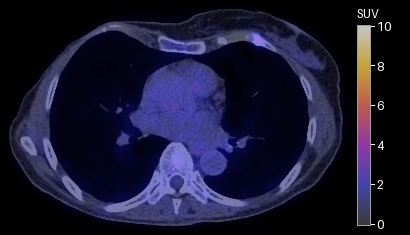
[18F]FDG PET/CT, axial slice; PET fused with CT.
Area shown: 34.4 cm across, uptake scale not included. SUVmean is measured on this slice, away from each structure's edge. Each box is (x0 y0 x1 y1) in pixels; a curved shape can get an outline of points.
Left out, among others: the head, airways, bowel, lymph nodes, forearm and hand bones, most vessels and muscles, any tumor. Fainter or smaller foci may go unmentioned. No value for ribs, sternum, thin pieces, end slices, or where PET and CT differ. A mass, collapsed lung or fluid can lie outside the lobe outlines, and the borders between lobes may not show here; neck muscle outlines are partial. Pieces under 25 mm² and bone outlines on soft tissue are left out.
Chest.
On this slice:
Lower lobe of the left lung: (205 105 308 198); mean SUV 0.5
Lower lobe of the right lung: (52 126 168 201); mean SUV 0.5
Middle lobe of the right lung: (50 43 143 133); mean SUV 0.4
Upper lobe of the left lung: (195 42 306 135); mean SUV 0.4
Upper lobe of the right lung: (87 33 183 81); mean SUV 0.4
Left atrium: (155 109 212 141); mean SUV 1.7
Aorta: (147 71 191 107) and (199 149 226 175); mean SUV 1.9
Right ventricular outflow tract where it becomes the main pulmonary artery: (184 63 215 93); mean SUV 1.6
Left paraspinal muscles: (181 197 221 215); mean SUV 1.2
Right paraspinal muscles: (141 197 172 216); mean SUV 1.2
Right scapula: (21 137 35 154)
Sternum: (158 36 204 53)
Vertebrae (parts of two levels): (149 143 206 202) and (173 199 180 212)
Right ribs: (45 77 57 108) and (44 139 57 170) and outline 157,171 158,183 144,201 128,209 105,209 140,194 and (64 177 81 199)
Left ribs: (252 36 274 50) and (301 77 311 99) and (307 119 315 144) and (278 165 298 193) and outline 195,172 211,190 229,199 237,200 241,204 226,204 208,197 194,181